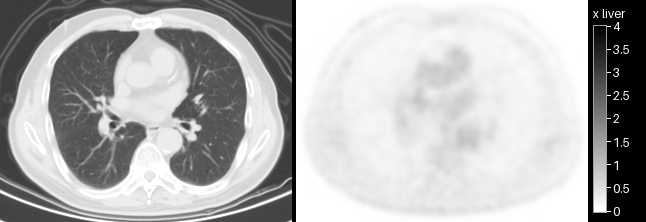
[18F]FDG PET/CT, axial slice (lung window); CT on the left, PET in inverted gray scale on the right.
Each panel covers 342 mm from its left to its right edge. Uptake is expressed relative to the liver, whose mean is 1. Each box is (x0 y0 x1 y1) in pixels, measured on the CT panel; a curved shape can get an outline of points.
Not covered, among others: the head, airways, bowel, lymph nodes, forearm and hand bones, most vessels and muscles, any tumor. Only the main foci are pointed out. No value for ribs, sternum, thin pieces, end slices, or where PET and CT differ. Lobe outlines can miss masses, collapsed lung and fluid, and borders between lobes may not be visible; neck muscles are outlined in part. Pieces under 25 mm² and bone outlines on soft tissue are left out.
The slice passes through the chest.
The lower lobe of the left lung is at (169 123 243 185), about 0.2 x liver. Lower lobe of the right lung (56 122 145 188): about 0.2 x liver. Middle lobe of the right lung (49 54 115 136): about 0.2 x liver. Upper lobe of the left lung (155 28 246 131): about 0.2 x liver. The upper lobe of the right lung is at (61 31 138 62), about 0.1 x liver. Left atrium: (136 100 155 116). Right atrium at (116 61 125 79). Aorta, (127 64 154 87) and (157 128 181 153), about 0.8 x liver. Right ventricular outflow tract where it becomes the main pulmonary artery (148 46 173 76): about 0.7 x liver. Left paraspinal muscles, (153 189 185 203), about 0.4 x liver. Right paraspinal muscles at (120 190 145 203). The left scapula is at (248 130 269 159). Right scapula at outline 26,122 33,128 38,140 45,150 45,154 40,151 28,136 24,126. The sternum is at (132 17 159 29). Vertebrae (parts of two levels), outline 146,143 154,146 161,155 165,164 162,177 177,192 152,183 140,184 124,194 137,176 133,164 137,150 and (143 185 154 196), about 0.6 x liver. Right ribs at (47 51 60 66) and (42 83 48 103) and (46 117 53 141) and (54 155 69 181) and outline 133,169 133,179 114,196 94,197 82,192 88,190 100,192 114,188 120,185. Left ribs at (225 44 240 59) and (246 79 252 97) and (245 109 251 127) and (236 143 246 166) and outline 166,166 169,172 183,184 207,187 221,182 225,185 208,193 189,192 183,184 179,188 166,178 164,174.